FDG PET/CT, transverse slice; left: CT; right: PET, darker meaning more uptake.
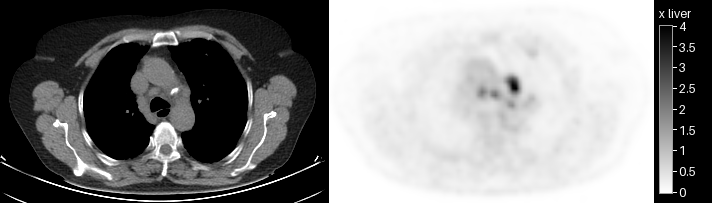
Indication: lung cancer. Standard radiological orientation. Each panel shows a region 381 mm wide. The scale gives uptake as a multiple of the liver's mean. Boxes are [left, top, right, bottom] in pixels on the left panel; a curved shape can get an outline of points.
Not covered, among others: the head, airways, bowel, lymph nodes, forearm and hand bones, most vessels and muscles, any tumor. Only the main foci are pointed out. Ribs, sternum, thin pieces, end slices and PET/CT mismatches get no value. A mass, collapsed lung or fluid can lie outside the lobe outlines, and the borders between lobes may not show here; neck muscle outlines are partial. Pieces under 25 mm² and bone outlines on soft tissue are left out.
Chest.
Outlined structures:
Left lower lobe: [182, 120, 240, 160]; mean uptake 0.3 times the liver's
Left upper lobe: [169, 38, 247, 130]; mean uptake 0.3 times the liver's
Right upper lobe: [83, 43, 154, 157]; mean uptake 0.3 times the liver's
Aorta: [143, 58, 174, 87] and [170, 101, 195, 131]; mean uptake 0.8 times the liver's
Left deep back muscles: [169, 161, 193, 177]; mean uptake 0.5 times the liver's
Right deep back muscles: [137, 160, 161, 175]; mean uptake 0.5 times the liver's
Left scapula: outline 272,111 275,114 268,118 265,123 265,136 251,157 251,162 254,165 232,173 248,161 264,134 264,115
Right scapula: outline 56,120 67,125 67,140 81,160 107,172 110,178 91,168 85,169 81,174 74,172 77,159 66,142 64,128 54,125
Sternum: [153, 31, 177, 46]
Vertebrae (parts of two levels): [156, 123, 172, 132] and [142, 130, 179, 162] and [162, 163, 167, 174]
Right ribs: [79, 92, 82, 114] and [83, 131, 91, 146] and [100, 155, 118, 164]
Left ribs: [247, 82, 251, 106] and [244, 120, 250, 134] and [227, 146, 240, 163] and [194, 165, 207, 169]
A focus of increased uptake lies in the chest, left of the midline, next to the left upper lobe and the aorta, at [178, 75, 191, 95]; peak above 4 times the liver's mean, the top of the scale. Focal uptake in the chest, near the midline, next to the aorta, at [149, 87, 171, 98]: peak uptake 2.2 times the liver's mean.